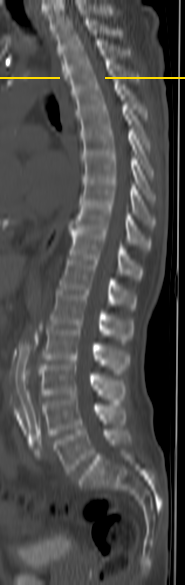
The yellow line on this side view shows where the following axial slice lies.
The line runs through the body of T4.
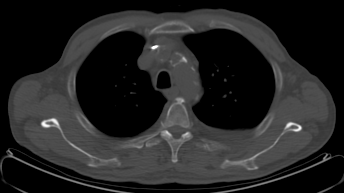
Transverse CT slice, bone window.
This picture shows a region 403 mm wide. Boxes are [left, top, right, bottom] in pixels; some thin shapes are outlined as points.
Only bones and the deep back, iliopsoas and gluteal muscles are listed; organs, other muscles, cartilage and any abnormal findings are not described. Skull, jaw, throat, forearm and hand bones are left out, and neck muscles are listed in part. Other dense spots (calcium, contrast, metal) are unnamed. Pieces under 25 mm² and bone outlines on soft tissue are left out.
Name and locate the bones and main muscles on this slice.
T4 vertebra: [164, 98, 189, 127] and outline 161,134 174,139 191,135 190,139 179,146 176,152 176,161 172,161 171,147. Part of T5: [146, 139, 159, 146] and [161, 131, 171, 136] and [182, 132, 190, 136] and [197, 144, 205, 147]. Left 2nd rib at [223, 24, 240, 31]. Left 3rd rib: [272, 63, 281, 89]. Left 4th rib at [255, 114, 273, 135]. Left 5th rib at [209, 141, 225, 150]. The right 2nd rib is at [102, 27, 122, 38]. Right 3rd rib: [68, 73, 74, 98]. Right 4th rib: [77, 114, 93, 133]. Right 5th rib at outline 161,123 162,127 158,133 149,137 141,147 123,147 123,145 129,141 154,132. The sternum is at [150, 21, 192, 33]. Left scapula at outline 290,121 299,124 300,130 284,133 262,155 257,169 222,169 221,165 226,159 245,158 267,148. Right scapula at outline 52,117 58,120 64,135 85,152 101,158 117,158 117,169 89,169 83,156 56,129 41,125 44,119. Left deep back muscles at [180, 143, 206, 165]. Right deep back muscles at [142, 143, 169, 164].